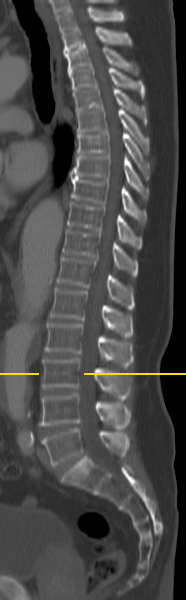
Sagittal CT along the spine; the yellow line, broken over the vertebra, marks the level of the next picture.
The line crosses the L3 vertebral body.
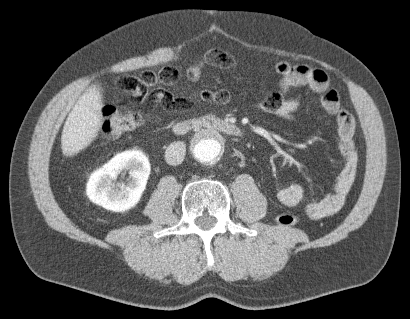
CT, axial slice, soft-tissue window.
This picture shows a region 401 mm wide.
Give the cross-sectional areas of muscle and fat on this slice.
Skeletal muscle: 169 cm², mean density 42 HU
Subcutaneous fat: 272 cm²
Visceral fat: 264 cm², mean density -94 HU